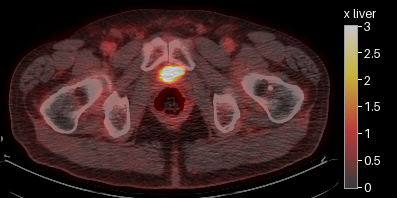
PET/CT with FDG, axial slice; fused image.
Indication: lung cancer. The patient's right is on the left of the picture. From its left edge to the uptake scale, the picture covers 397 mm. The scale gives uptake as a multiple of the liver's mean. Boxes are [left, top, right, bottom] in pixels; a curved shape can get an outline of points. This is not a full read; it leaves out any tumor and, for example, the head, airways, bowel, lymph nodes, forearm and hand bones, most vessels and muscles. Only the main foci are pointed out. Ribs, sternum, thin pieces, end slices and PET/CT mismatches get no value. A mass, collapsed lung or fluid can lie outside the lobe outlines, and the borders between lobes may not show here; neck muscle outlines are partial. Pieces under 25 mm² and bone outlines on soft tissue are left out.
Pelvis.
Left femoral artery at [228, 41, 232, 46]. Right femoral artery at [101, 42, 108, 50]. Left femoral vein: [221, 41, 226, 47]. The right femoral vein is at [108, 44, 114, 51]. Left gluteus maximus [187, 121, 304, 172]: mean uptake 0.2 times the liver's. Right gluteus maximus, [42, 133, 160, 173], mean uptake 0.3 times the liver's. Left iliopsoas [239, 45, 267, 69]: mean uptake 0.2 times the liver's. Right iliopsoas, [74, 50, 97, 71], mean uptake 0.3 times the liver's. Left ischium [213, 94, 239, 132]: mean uptake 0.4 times the liver's. Left pubic bone [169, 39, 194, 69]: mean uptake 0.4 times the liver's. Right ischium [104, 96, 129, 137]: mean uptake 0.3 times the liver's. The right pubic bone is at [141, 38, 166, 70], mean uptake 0.5 times the liver's. Left femur, [242, 72, 303, 122], mean uptake 0.2 times the liver's. The right femur is at [40, 73, 112, 133], mean uptake 0.2 times the liver's.
There is also increased uptake at [160, 66, 183, 81] (peak over 3 x liver, where the scale ends).